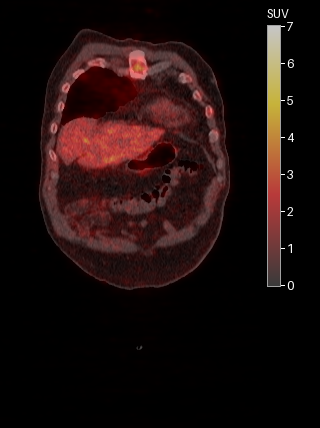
PET/CT with FDG, coronal reformat; PET fused with CT.
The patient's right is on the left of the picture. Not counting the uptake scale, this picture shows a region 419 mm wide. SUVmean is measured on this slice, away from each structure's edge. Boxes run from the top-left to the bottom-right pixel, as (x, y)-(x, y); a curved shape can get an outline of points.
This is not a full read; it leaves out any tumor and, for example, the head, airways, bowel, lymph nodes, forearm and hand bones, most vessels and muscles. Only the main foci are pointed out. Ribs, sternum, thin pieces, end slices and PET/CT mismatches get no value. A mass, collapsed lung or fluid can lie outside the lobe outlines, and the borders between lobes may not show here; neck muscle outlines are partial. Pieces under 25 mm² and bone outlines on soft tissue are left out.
The plane lies in the front part of the trunk.
[{"structure": "liver", "location": "(56, 116)-(164, 166)", "uptake": "SUVmean about 2.3"}, {"structure": "right middle lobe", "location": "(61, 88)-(126, 123)", "uptake": "SUVmean about 0.5"}, {"structure": "right upper lobe", "location": "(70, 68)-(135, 98)", "uptake": "SUVmean about 1.0"}, {"structure": "stomach", "location": "(124, 143)-(176, 172)", "uptake": "SUVmean about 0.8"}, {"structure": "right ventricle", "location": "(146, 98)-(182, 125)", "uptake": "SUVmean about 1.4"}, {"structure": "sternum", "location": "(129, 49)-(146, 80)"}, {"structure": "right ribs", "location": "(87, 58)-(102, 67) and (72, 69)-(82, 78) and (62, 83)-(68, 91) and (58, 103)-(62, 110) and (51, 124)-(55, 132) and (49, 150)-(54, 159)"}, {"structure": "left ribs", "location": "(180, 73)-(190, 82) and (193, 90)-(201, 98) and (206, 107)-(211, 115) and (210, 131)-(217, 140)"}]